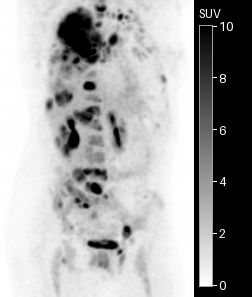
FDG PET of the trunk, maximum intensity projection, seen from 35° right of the front (right anterior oblique), shoulders to thighs, in inverted gray scale.
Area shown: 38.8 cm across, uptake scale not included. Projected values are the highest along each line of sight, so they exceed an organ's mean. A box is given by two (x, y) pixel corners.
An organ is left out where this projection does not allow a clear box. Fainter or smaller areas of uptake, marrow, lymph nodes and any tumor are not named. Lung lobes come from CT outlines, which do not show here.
Organs that stand out:
- Left kidney: (96, 104)-(131, 164); peak above the display maximum of SUV 10
- Right kidney: (51, 104)-(89, 168); peak above the display maximum of SUV 10
- Bladder: (85, 236)-(125, 255); peak above the display maximum of SUV 10
Increased uptake in the chest, right of the midline covers (49, 0)-(111, 107) (peak above the display maximum of SUV 10). There is a focus of increased uptake over the spine (peak above the display maximum of SUV 10), at (83, 181)-(104, 195). Focal uptake over the left pelvic bone, at (121, 224)-(133, 239): peak above the display maximum of SUV 10. An area of increased uptake lies in the left lung field, in or next to the lower lobe of the left lung, covering (104, 25)-(124, 54); peak above the display maximum of SUV 10. There is a focus of increased uptake over the sacrum (peak above the display maximum of SUV 10), at (70, 196)-(93, 209). Focal uptake over the spine, at (82, 167)-(108, 182): peak above the display maximum of SUV 10.
Further areas of uptake project over the abdomen or pelvis at (72, 110)-(95, 126), (65, 178)-(86, 199), (71, 167)-(87, 183), (97, 253)-(109, 269), (54, 136)-(61, 147) and (90, 211)-(96, 219); brightest of these: peak above the display maximum of SUV 10.